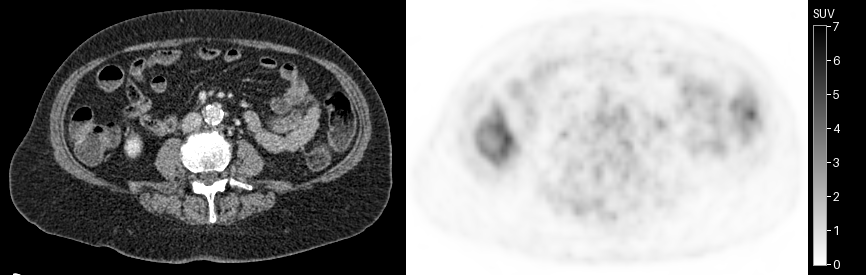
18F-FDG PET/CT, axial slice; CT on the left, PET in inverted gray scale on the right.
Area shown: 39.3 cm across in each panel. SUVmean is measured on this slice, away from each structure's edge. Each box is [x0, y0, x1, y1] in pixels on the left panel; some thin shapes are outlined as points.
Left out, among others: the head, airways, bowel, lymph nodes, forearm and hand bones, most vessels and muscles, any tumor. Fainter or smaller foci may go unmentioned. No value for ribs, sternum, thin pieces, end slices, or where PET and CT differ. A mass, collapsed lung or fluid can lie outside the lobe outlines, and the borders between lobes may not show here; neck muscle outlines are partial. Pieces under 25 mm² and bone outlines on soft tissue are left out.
The slice passes through the abdomen.
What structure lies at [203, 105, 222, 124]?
Aorta, mean SUV 2.0.
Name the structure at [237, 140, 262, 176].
Left psoas muscle, mean SUV 0.8.
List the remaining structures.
IVC: [181, 113, 200, 130]; mean SUV 1.9
Right paraspinal muscles: [143, 194, 207, 223]; mean SUV 1.3
Left paraspinal muscles: [218, 190, 270, 223]; mean SUV 0.7
Right psoas muscle: [155, 139, 179, 178]; mean SUV 1.1
Vertebra: [181, 133, 230, 172] and [231, 179, 251, 189] and outline 221,180 227,181 224,183 224,189 214,193 214,221 211,221 208,197 204,193 195,192 194,182 210,187; mean SUV 1.5
Right kidney: [124, 136, 140, 156]
There is also increased uptake at [98, 133, 104, 147] and [91, 125, 96, 131] (highest among them: SUV up to 4.9 here), outside the named organs.